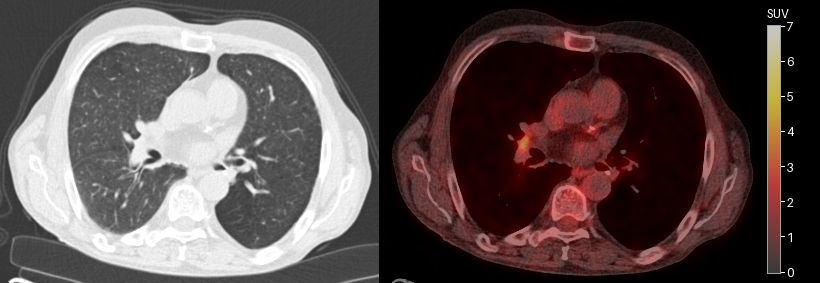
[18F]FDG PET/CT, axial slice (lung window); left: CT; right: fused PET/CT.
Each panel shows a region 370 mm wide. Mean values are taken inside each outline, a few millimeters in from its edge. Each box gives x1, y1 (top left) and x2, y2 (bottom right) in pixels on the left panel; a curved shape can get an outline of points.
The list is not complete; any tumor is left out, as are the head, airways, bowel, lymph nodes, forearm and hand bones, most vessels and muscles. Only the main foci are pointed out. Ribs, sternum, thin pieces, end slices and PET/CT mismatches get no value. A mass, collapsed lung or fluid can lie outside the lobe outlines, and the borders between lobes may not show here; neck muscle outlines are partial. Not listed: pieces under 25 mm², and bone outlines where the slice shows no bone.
The slice passes through the chest.
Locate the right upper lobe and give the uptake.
At x1=100 y1=42 x2=209 y2=106; SUVmean 0.4.
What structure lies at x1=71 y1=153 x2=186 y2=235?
Right lower lobe, SUVmean 0.7.
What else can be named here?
Sternum: x1=181 y1=32 x2=211 y2=51
Right middle lobe: x1=68 y1=54 x2=162 y2=163; SUVmean 0.5
Right ribs: outline 103,41 104,46 85,64 75,83 70,87 68,86 80,60 88,51 and x1=65 y1=171 x2=81 y2=218 and x1=123 y1=227 x2=146 y2=244 and x1=94 y1=234 x2=113 y2=250
Left lower lobe: x1=214 y1=157 x2=318 y2=249; SUVmean 0.4
Vertebrae (parts of two levels): x1=168 y1=185 x2=204 y2=220 and x1=147 y1=227 x2=206 y2=246 and x1=179 y1=245 x2=186 y2=258; SUVmean 2.0
Left deep back muscles: x1=188 y1=242 x2=229 y2=263; SUVmean 1.0
Aorta: x1=171 y1=91 x2=207 y2=123 and x1=199 y1=171 x2=227 y2=201; SUVmean 1.4
Left upper lobe: x1=217 y1=53 x2=321 y2=164; SUVmean 0.5
Left scapula: x1=312 y1=171 x2=353 y2=226
Left ribs: x1=283 y1=60 x2=315 y2=98 and x1=319 y1=133 x2=329 y2=181 and x1=293 y1=211 x2=312 y2=243 and x1=250 y1=248 x2=278 y2=263
Right scapula: x1=29 y1=156 x2=46 y2=182 and x1=44 y1=186 x2=67 y2=220
Left atrium: x1=190 y1=142 x2=209 y2=158
Junction of the right ventricular outflow tract and the main pulmonary artery: x1=207 y1=79 x2=236 y2=116; SUVmean 1.3
Right deep back muscles: x1=140 y1=241 x2=176 y2=261; SUVmean 0.9
Focal uptake in the chest, right of the midline, next to the right middle lobe, at x1=136 y1=134 x2=146 y2=152: peak SUV 3.9 in this picture.